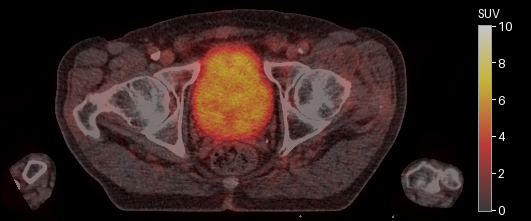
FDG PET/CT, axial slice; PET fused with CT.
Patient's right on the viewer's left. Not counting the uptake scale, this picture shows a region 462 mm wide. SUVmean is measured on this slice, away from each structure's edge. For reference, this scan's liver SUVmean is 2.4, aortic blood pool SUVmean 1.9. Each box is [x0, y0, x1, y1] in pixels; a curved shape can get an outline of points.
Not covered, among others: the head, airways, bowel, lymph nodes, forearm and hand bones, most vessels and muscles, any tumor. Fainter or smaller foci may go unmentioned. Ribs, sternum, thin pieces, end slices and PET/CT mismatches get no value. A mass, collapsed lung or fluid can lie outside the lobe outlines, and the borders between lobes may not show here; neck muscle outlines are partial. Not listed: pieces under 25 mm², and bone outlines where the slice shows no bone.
Pelvis.
Structures:
Bladder: [191, 43, 272, 135]; SUV up to 6.6 here
Left external iliac or femoral artery: [297, 42, 308, 52]
Right femoral artery: [149, 47, 159, 58]
Left external iliac or femoral vein: [286, 45, 298, 58]
Right external iliac or femoral vein: [160, 50, 173, 63]
Left gluteus maximus: [251, 125, 382, 197]; mean SUV 0.6
Right gluteus maximus: [83, 139, 207, 195]; mean SUV 0.5
Left gluteus medius: [362, 121, 372, 129]
Left iliopsoas muscle: [309, 39, 339, 63]; mean SUV 0.9
Right iliopsoas muscle: [120, 48, 147, 69]; mean SUV 0.8
Left pelvic bone around the acetabulum: outline 263,61 299,62 308,67 307,74 288,91 288,98 293,104 295,96 296,103 303,110 329,122 318,134 300,141 285,155 279,152 285,138 279,88 265,74; mean SUV 0.7
Right pelvic bone around the acetabulum: [142, 61, 201, 157]; mean SUV 0.9
Coccyx or lowest sacrum: [226, 178, 236, 186]
Left femur: [294, 68, 353, 120]; mean SUV 0.4
Right femur: [73, 75, 169, 138]; mean SUV 0.4